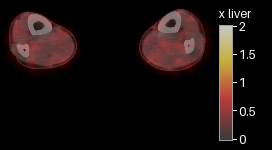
PET/CT with FDG, axial slice; fused image.
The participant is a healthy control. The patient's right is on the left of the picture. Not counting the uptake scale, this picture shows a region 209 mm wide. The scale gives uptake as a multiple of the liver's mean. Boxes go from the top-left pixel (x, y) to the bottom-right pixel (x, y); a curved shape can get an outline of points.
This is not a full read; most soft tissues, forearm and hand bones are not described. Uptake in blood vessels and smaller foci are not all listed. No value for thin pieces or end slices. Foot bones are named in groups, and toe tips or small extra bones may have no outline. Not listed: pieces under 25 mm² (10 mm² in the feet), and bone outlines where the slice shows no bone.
The slice passes through the lower legs.
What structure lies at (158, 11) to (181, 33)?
Left tibia, about 0.1 x liver.
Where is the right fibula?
At (17, 44) to (29, 56).
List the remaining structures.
Right tibia: (27, 14) to (51, 35); about 0.1 x liver
Left fibula: (184, 38) to (194, 53)